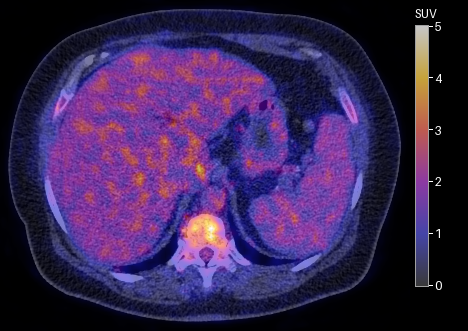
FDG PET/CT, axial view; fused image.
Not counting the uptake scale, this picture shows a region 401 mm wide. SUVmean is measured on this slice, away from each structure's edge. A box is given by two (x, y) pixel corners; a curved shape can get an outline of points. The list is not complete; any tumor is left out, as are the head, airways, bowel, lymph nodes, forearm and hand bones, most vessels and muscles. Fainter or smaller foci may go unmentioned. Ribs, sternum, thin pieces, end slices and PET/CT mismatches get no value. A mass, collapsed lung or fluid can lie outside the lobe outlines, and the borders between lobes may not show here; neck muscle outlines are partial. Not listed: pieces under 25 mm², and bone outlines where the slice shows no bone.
Level of the lung bases and upper abdomen.
Outlined structures:
- Liver: (53, 45)-(275, 263); mean SUV 2.0
- Lower lobe of the left lung: outline (231, 224) (242, 241) (262, 256) (275, 259) (278, 263) (258, 263) (242, 255) (236, 244)
- Lower lobe of the right lung: outline (173, 238) (175, 249) (167, 260) (135, 272) (121, 269) (154, 258)
- Spleen: (248, 113)-(354, 255); mean SUV 1.8
- Stomach with its contents: (231, 96)-(287, 177); mean SUV 1.4
- Aorta: (201, 185)-(224, 212); mean SUV 1.9
- IVC: (170, 165)-(192, 187); mean SUV 1.5
- Portal or splenic vein: (282, 173)-(291, 187) and (158, 119)-(164, 124)
- Left paraspinal muscles: (213, 268)-(280, 295); mean SUV 0.7
- Right paraspinal muscles: (141, 270)-(201, 300); mean SUV 0.7
- Vertebrae (parts of two levels): (176, 215)-(234, 271) and (198, 264)-(220, 286); mean SUV 3.2
- Right ribs: (53, 90)-(72, 118) and (45, 181)-(67, 234) and (168, 240)-(185, 264) and (113, 273)-(143, 281)
- Left ribs: (341, 95)-(357, 124) and (352, 175)-(361, 209) and (227, 241)-(249, 264) and (292, 256)-(317, 271)